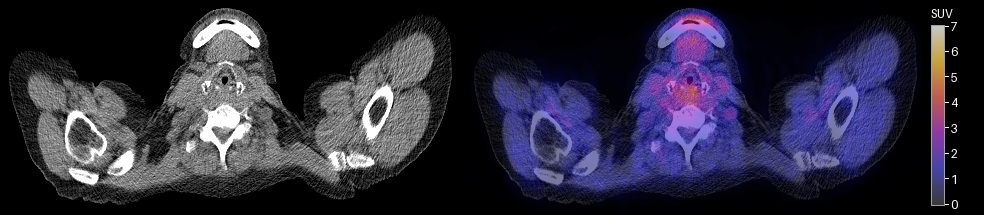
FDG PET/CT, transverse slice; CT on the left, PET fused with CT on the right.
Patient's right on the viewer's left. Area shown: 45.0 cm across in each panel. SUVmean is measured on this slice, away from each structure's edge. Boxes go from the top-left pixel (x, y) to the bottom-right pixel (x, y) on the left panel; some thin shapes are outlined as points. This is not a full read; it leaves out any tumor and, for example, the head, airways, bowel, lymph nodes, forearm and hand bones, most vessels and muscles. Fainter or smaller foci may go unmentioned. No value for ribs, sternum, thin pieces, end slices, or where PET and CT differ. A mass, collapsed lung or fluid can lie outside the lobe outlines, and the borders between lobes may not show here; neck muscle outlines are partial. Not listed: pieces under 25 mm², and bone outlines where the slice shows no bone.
Level of the lower cervical spine.
| Structure | Location | Uptake |
|---|---|---|
| left deep back muscles (part) | (228, 142) to (253, 169) | SUVmean 1.1 |
| right deep back muscles (part) | (189, 144) to (216, 171) | SUVmean 1.5 |
| left clavicle | (329, 153) to (345, 167) | - |
| right clavicle | (109, 152) to (132, 174) | SUVmean 0.8 |
| left humerus | (363, 84) to (393, 138) | SUVmean 1.0 |
| right humerus | (65, 110) to (106, 164) | SUVmean 0.6 |
| left scapula | (346, 149) to (372, 166) | SUVmean 0.8 |
| right scapula | (70, 165) to (97, 183) | - |
| vertebrae (parts of three levels) | (205, 105) to (251, 123) and outline (208, 115) (222, 124) (238, 119) (233, 126) (214, 124) (211, 127) (222, 142) (239, 125) (250, 124) (247, 132) (239, 138) (232, 138) (228, 144) (222, 162) (225, 166) (220, 160) (219, 147) (211, 140) (203, 140) (198, 129) (189, 128) (195, 124) (207, 124) and (186, 141) to (194, 151) | - |
Focal uptake at the level of the lower neck, near the midline, next to the spine, at (200, 79) to (238, 107): peak SUV 4.2 in this picture. There is a focus of increased uptake at the level of the lower neck, over 4 cm in front of the spine, near the midline (peak SUV 3.8 in this picture), at (213, 15) to (247, 28). A focus of increased uptake lies at the level of the lower neck, over 4 cm in front of the spine, near the midline, at (213, 35) to (239, 53); peak SUV 3.4 in this picture. Focal uptake at the level of the lower neck, right of the midline, in front of the spine, at (188, 86) to (192, 92): peak SUV 3.0 in this picture. Focal uptake at the level of the lower neck, right of the midline, in front of the spine, at (198, 101) to (204, 107): peak SUV 2.8 in this picture.